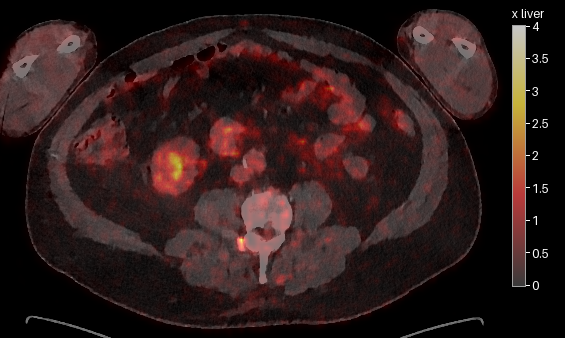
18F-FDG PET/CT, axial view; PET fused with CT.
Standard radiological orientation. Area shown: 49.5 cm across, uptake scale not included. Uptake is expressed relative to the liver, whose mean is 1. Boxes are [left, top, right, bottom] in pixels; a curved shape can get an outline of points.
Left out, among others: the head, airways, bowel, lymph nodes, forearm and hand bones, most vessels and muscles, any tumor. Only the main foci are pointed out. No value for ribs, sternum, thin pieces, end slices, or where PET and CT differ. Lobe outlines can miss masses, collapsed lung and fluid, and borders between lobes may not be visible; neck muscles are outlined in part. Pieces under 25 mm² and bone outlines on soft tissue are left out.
The slice passes through the abdomen.
On this slice:
Left kidney: [347, 157, 366, 174]
Right kidney: [152, 137, 198, 193]; about 1.3 x liver
Aorta: [242, 149, 264, 171]; about 1.0 x liver
IVC: [230, 166, 249, 182]; about 0.8 x liver
Left paraspinal muscles: [271, 245, 339, 292]; about 0.3 x liver
Right paraspinal muscles: [184, 249, 256, 292]; about 0.3 x liver
Left psoas muscle: [292, 184, 328, 231]; about 0.2 x liver
Right psoas muscle: [197, 188, 237, 231]; about 0.3 x liver
Vertebra: [241, 192, 291, 283]; about 0.6 x liver
Increased uptake in or close to the right kidney lies at [170, 153, 182, 179]; up to 3.1 x liver.